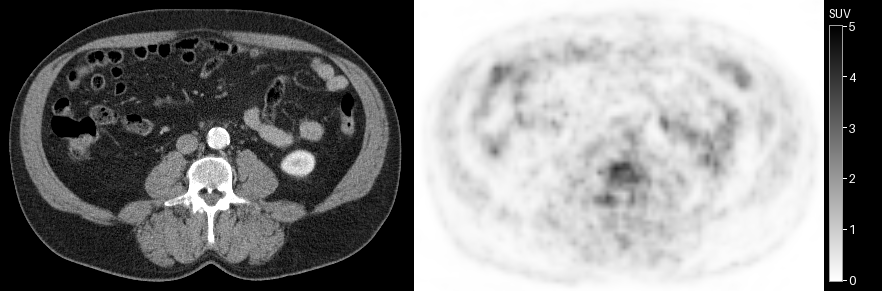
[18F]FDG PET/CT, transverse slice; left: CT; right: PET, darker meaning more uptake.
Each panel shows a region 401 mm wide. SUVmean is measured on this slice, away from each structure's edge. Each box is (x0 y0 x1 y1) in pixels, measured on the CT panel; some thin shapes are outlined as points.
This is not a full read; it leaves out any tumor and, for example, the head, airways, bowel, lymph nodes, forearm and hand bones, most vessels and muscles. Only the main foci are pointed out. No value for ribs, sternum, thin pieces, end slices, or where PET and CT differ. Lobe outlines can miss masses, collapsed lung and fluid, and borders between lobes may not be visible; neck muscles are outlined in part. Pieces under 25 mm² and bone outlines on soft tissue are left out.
Abdominal level.
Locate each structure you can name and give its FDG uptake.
Structures:
- Left kidney: (281 151 315 176); SUVmean about 1.8
- Aorta: (207 128 229 148); SUVmean about 1.7
- Inferior vena cava: (176 134 197 153); SUVmean about 1.2
- Left deep back muscles: (218 209 280 259); SUVmean about 0.9
- Right deep back muscles: (139 209 206 260); SUVmean about 0.8
- Left psoas: (238 152 275 197); SUVmean about 1.0
- Right psoas: (145 152 184 197); SUVmean about 1.0
- Vertebra: outline 207,157 223,158 229,164 232,175 230,190 244,200 230,202 226,208 213,212 212,242 208,240 208,215 203,207 193,210 190,202 165,203 187,193 191,164; SUVmean about 2.8